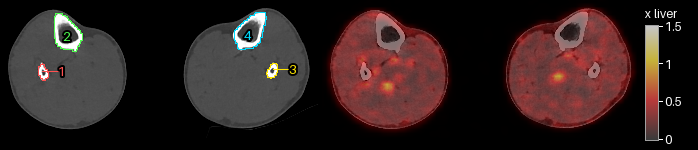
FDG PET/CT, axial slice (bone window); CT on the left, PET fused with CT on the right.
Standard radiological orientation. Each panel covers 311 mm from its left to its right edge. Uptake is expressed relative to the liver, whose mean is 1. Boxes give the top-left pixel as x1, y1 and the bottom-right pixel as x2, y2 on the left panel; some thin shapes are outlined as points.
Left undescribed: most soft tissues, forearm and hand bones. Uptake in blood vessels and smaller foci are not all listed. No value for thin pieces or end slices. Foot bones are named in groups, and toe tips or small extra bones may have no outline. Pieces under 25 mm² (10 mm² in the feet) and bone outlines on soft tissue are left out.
The slice passes through the lower legs.
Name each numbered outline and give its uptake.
1: right fibula
2: right tibia, mean uptake 0.1 times the liver's
3: left fibula
4: left tibia, mean uptake 0.1 times the liver's